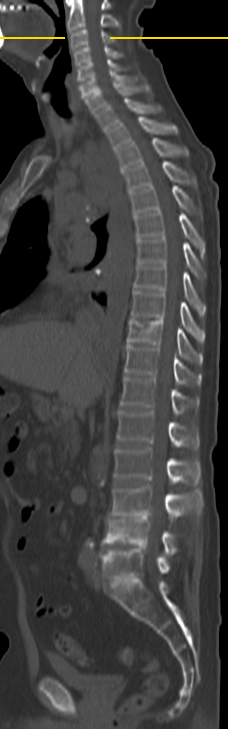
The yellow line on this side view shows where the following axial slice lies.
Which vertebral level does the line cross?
The line crosses the C3 vertebral body.
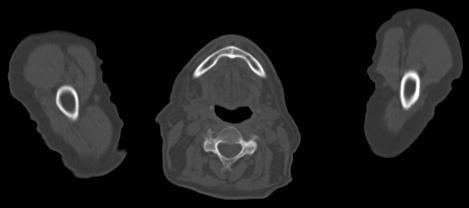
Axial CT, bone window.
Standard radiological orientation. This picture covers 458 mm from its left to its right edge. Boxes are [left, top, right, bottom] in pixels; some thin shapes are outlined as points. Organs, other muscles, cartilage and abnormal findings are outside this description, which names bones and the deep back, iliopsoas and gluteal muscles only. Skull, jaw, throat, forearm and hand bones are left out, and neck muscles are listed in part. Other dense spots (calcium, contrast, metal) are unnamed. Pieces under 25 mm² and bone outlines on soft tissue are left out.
The C3 vertebra is at [203, 127, 257, 170]. Left humerus at [400, 68, 420, 110]. Right humerus: [56, 84, 79, 121].